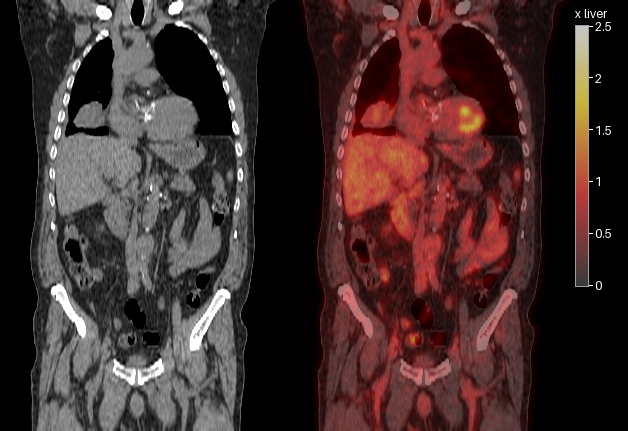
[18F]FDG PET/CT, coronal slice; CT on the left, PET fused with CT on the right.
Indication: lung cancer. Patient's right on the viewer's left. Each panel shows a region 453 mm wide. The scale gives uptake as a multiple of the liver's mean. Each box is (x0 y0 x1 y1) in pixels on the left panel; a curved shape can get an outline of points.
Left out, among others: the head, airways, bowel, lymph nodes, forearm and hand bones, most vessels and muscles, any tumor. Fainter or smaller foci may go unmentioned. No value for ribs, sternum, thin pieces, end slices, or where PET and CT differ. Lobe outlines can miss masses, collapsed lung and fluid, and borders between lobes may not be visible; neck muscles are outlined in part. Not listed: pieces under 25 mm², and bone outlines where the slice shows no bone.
The plane lies in the middle of the trunk.
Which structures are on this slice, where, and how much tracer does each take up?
Urinary bladder (128 356 146 368): peak uptake 0.7 times the liver's mean. Right kidney at (99 225 103 230). Liver, (56 134 140 214), mean uptake on this slice 1.0 times the whole liver's mean. Left lower lobe (199 100 231 133): mean uptake 0.2 times the liver's. Right lower lobe at (66 122 108 133). The right middle lobe is at (69 91 110 121), mean uptake 0.4 times the liver's. Left upper lobe (155 25 226 124): mean uptake 0.2 times the liver's. Right upper lobe (73 37 113 93): mean uptake 0.2 times the liver's. The pancreas is at (171 175 195 193) and (120 197 128 211), mean uptake 0.4 times the liver's. The spleen is at (227 169 232 183). The stomach is at (158 137 205 168), mean uptake 0.5 times the liver's. The left thyroid lobe is at (144 6 151 24). Right thyroid lobe at (122 3 130 24). Myocardium, outline 166,94 178,94 179,97 186,97 187,100 193,103 197,112 198,121 192,133 189,136 181,136 180,140 155,140 154,136 149,136 147,133 148,128 153,134 179,134 190,124 190,112 182,102 177,102 176,99 168,99 167,102 156,102 159,97 165,97, mean uptake 0.8 times the liver's. Left atrium at (141 106 151 127). Right atrium, (109 100 138 133), mean uptake 0.7 times the liver's. Left ventricle, (149 100 190 133), mean uptake 1.0 times the liver's. Aorta, (142 172 160 227) and (123 44 152 74) and (137 234 152 264), mean uptake 0.7 times the liver's. Left common iliac artery: (141 269 151 289). Left external iliac or femoral artery: (166 344 171 352). Right iliac artery, (128 272 138 296), mean uptake 0.7 times the liver's. Right external iliac or femoral artery at (100 331 108 352). Left external iliac or femoral vein at (161 350 171 361). Right external iliac or femoral vein at (99 350 108 374). The inferior vena cava is at (125 219 136 268) and (125 166 135 199) and (120 134 136 149), mean uptake 0.7 times the liver's. Portal and splenic vein: (104 172 112 177). Pulmonary artery, (133 69 155 86), mean uptake 0.7 times the liver's. The left gluteus medius is at (220 306 231 349), mean uptake 0.2 times the liver's. Left gluteus minimus (207 312 222 352): mean uptake 0.4 times the liver's. The right gluteus minimus is at (56 303 65 330). The left iliopsoas is at outline 210,297 212,299 209,308 197,324 194,325 187,340 187,352 190,353 193,361 204,362 205,365 203,380 195,386 189,380 183,362 174,349 173,309 174,306 178,306 180,318 189,319 190,315 194,315 201,306 205,305, mean uptake 0.3 times the liver's. Right iliopsoas (72 306 99 377): mean uptake 0.4 times the liver's. Left ilium, outline 218,290 227,290 228,299 224,299 222,305 218,306 202,334 200,343 195,349 191,349 192,331 198,322 204,318, mean uptake 0.5 times the liver's. Left pubic bone (137 359 162 383): mean uptake 0.5 times the liver's. Right ilium, outline 56,284 61,284 64,287 72,311 75,312 78,319 82,319 85,328 83,336 79,333 75,322 69,318 62,303 55,296 52,296 51,290, mean uptake 0.7 times the liver's. The right pubic bone is at (114 362 135 383), mean uptake 0.6 times the liver's. Left clavicle at (169 3 182 15). Right clavicle, (97 6 110 18), mean uptake 0.2 times the liver's. Right ribs at (97 31 107 40) and (84 47 90 55) and (73 62 79 71) and (67 78 73 86) and (63 94 68 105) and (58 112 63 121) and (55 128 59 140) and (51 147 55 158) and (50 169 53 177) and (49 194 53 205). Left ribs: (177 22 190 27) and (199 34 206 43) and (210 50 216 58) and (217 66 223 74) and (223 81 228 93) and (229 100 234 111) and (232 122 238 133) and (236 144 241 155) and (238 169 242 180) and (234 200 239 208).